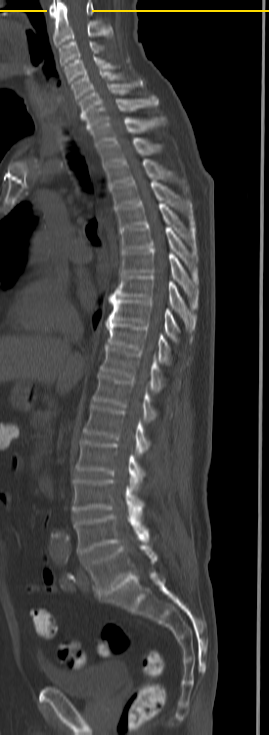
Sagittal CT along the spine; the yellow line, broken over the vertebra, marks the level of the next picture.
The slice is at C1, the atlas.
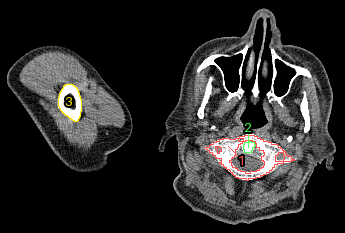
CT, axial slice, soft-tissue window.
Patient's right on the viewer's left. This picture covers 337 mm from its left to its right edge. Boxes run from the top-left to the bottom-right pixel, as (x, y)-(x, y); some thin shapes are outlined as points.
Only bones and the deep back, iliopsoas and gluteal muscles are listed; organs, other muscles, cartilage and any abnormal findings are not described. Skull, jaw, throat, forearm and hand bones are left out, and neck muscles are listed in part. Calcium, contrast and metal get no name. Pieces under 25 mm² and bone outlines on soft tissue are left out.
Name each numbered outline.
1: C1
2: C2
3: right humerus